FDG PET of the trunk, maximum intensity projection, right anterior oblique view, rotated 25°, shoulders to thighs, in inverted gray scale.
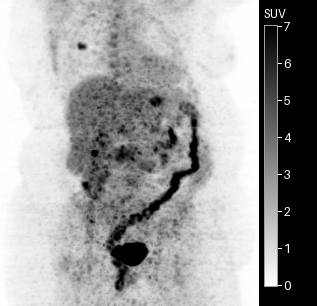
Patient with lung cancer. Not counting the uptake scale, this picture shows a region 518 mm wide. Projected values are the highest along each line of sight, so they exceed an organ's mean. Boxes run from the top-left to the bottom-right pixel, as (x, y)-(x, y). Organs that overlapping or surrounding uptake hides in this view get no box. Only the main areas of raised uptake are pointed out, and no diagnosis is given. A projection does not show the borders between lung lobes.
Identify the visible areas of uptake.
The heart is at (113, 47)-(184, 90), peak SUV 4.6 in this picture. Liver (64, 74)-(170, 179): projected value about SUV 4.0. The left kidney is at (141, 118)-(180, 171), peak above SUV 7, the top of the scale. Right kidney (85, 122)-(118, 183): peak above SUV 7, the top of the scale. Urinary bladder (108, 241)-(151, 269): peak above SUV 7, the top of the scale.
A focus of increased uptake lies in the right lung field, in or next to the right upper lobe, at (76, 43)-(86, 50); peak SUV 6.5 in this picture.
Further areas of uptake project over the abdomen or pelvis at (118, 112)-(200, 235), (81, 169)-(110, 201), (111, 258)-(129, 291) and (105, 224)-(122, 252); highest among them: peak above SUV 7, the top of the scale.